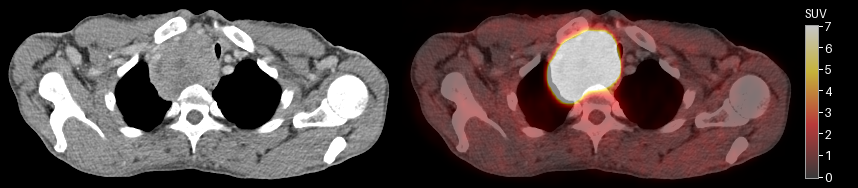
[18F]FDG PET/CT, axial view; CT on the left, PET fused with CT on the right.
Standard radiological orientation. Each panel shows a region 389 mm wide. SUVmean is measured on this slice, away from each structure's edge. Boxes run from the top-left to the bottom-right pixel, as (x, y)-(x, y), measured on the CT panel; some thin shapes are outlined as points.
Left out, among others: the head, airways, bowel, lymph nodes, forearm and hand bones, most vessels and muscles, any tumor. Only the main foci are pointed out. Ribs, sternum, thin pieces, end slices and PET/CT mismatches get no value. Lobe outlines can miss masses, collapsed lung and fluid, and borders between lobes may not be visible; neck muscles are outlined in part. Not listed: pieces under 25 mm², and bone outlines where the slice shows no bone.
Level of the thoracic inlet.
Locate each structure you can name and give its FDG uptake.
Anatomy and uptake:
- Left upper lobe: (214, 61)-(279, 126); SUVmean 0.4
- Right upper lobe: (117, 64)-(164, 129); SUVmean 0.6
- Left thyroid lobe: (221, 41)-(227, 47)
- Left deep back muscles: (198, 132)-(231, 157); SUVmean 0.9
- Right deep back muscles: (155, 132)-(188, 157); SUVmean 1.0
- Left clavicle: (215, 24)-(254, 50); SUVmean 0.9
- Right clavicle: (155, 17)-(185, 42)
- Left humerus: (326, 76)-(366, 118); SUVmean 0.5
- Left scapula: (293, 98)-(347, 127) and (323, 137)-(345, 163); SUVmean 0.8
- Right scapula: outline (50, 74) (61, 77) (72, 100) (98, 130) (69, 118) (62, 127) (66, 142) (63, 151) (55, 149) (57, 139) (50, 123) (54, 105) (39, 91) (40, 82); SUVmean 1.0
- Vertebrae (parts of two levels): (180, 84)-(210, 100) and outline (183, 104) (205, 105) (212, 119) (230, 129) (223, 131) (209, 127) (196, 139) (194, 148) (185, 131) (169, 127) (180, 120); SUVmean 1.5
- Right ribs: (118, 56)-(137, 77) and (106, 93)-(114, 109) and (170, 103)-(178, 114) and (121, 127)-(142, 135)
- Left ribs: (258, 61)-(276, 77) and (281, 92)-(291, 107) and (210, 102)-(220, 114) and (258, 119)-(280, 132)
An area of increased uptake lies in the chest, near the midline, next to the right upper lobe and the right clavicle, covering (143, 26)-(219, 106); peak above SUV 7, the top of the scale.